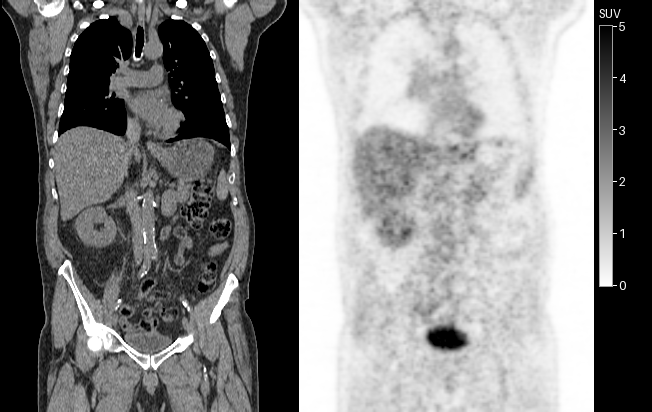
[18F]FDG PET/CT, coronal view; left: CT; right: PET, darker meaning more uptake.
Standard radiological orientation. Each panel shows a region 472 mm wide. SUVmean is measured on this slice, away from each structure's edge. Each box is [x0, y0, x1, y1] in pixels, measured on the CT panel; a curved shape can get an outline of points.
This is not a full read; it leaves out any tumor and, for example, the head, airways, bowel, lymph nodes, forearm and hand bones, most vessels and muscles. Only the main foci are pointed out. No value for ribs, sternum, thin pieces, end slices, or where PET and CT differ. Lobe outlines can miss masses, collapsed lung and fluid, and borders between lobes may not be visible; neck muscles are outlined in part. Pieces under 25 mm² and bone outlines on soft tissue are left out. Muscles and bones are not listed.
The plane lies in the middle of the trunk.
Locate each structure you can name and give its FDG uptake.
| Structure | Location | Uptake |
|---|---|---|
| bladder | [124, 331, 170, 351] | peak above the display maximum of SUV 5 |
| right kidney | [75, 206, 115, 246] | mean SUV 2.3 |
| liver | [54, 127, 125, 220] and [133, 148, 140, 160] | mean SUV 2.1 |
| lower lobe of the left lung | [167, 103, 229, 147] | mean SUV 0.4 |
| lower lobe of the right lung | [59, 97, 126, 134] | mean SUV 0.4 |
| middle lobe of the right lung | [65, 84, 119, 104] | mean SUV 0.3 |
| upper lobe of the left lung | [158, 21, 220, 115] | mean SUV 0.4 |
| upper lobe of the right lung | [66, 17, 131, 91] | mean SUV 0.3 |
| pancreas | [176, 184, 190, 198] | mean SUV 1.9 |
| spleen | [216, 169, 227, 199] | mean SUV 1.6 |
| stomach with its contents | [154, 139, 213, 181] | mean SUV 1.1 |
| left lobe of the thyroid | [146, 4, 150, 20] | - |
| heart muscle | [157, 107, 184, 136] | mean SUV 2.0 |
| left atrium | [129, 90, 167, 126] | mean SUV 1.6 |
| right atrium | [129, 118, 136, 124] | - |
| left ventricle | [158, 110, 173, 128] | mean SUV 1.8 |
| aorta | [141, 182, 156, 256] and [144, 43, 162, 59] | mean SUV 1.6 |
| left iliac artery | [180, 298, 189, 310] | - |
| left common iliac artery | [153, 255, 156, 259] | - |
| right common iliac artery | [138, 255, 152, 278] | - |
| right iliac artery | [115, 300, 121, 308] | - |
| left external iliac or femoral vein | [182, 316, 189, 330] | - |
| right external iliac or femoral vein | [112, 313, 117, 325] | - |
| IVC | [126, 189, 142, 259] and [123, 120, 140, 173] | mean SUV 1.6 |
| pulmonary artery | [115, 66, 162, 87] | mean SUV 1.6 |